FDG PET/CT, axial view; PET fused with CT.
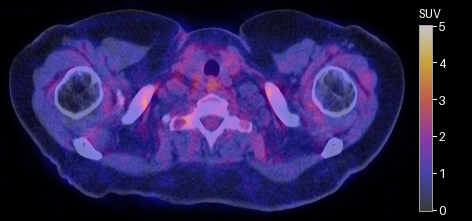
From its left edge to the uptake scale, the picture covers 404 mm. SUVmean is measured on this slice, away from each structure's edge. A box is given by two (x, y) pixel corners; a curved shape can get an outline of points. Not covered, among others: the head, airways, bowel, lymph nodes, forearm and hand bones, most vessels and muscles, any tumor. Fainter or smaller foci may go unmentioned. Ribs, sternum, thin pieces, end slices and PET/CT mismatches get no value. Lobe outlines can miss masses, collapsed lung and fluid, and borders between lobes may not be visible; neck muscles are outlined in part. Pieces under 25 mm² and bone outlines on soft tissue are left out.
Lower neck.
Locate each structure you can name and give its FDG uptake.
Structures:
- Left thyroid lobe: (220, 58)-(230, 81)
- Right thyroid lobe: (192, 57)-(205, 79)
- Left deep back muscles (part): (218, 132)-(245, 159); SUVmean about 1.1
- Right deep back muscles (part): (173, 131)-(202, 157); SUVmean about 1.3
- Right clavicle: (117, 85)-(153, 123); SUVmean about 1.8
- Left humerus: (311, 66)-(356, 117); SUVmean about 0.7
- Right humerus: (55, 66)-(102, 118); SUVmean about 0.6
- Left scapula: (322, 138)-(342, 157); SUVmean about 0.8
- Right scapula: outline (119, 90) (126, 106) (120, 116) (116, 120) (92, 120) (90, 117) (97, 111) (108, 113) (117, 105) and (74, 137)-(100, 159); SUVmean about 0.9
- Vertebrae (parts of two levels): (196, 94)-(228, 113) and outline (195, 109) (202, 112) (198, 121) (210, 134) (229, 117) (246, 120) (251, 123) (251, 130) (241, 131) (226, 125) (210, 145) (198, 125) (180, 130) (170, 128) (172, 118) (191, 115); SUVmean about 1.9
- Right rib: (163, 115)-(169, 121)